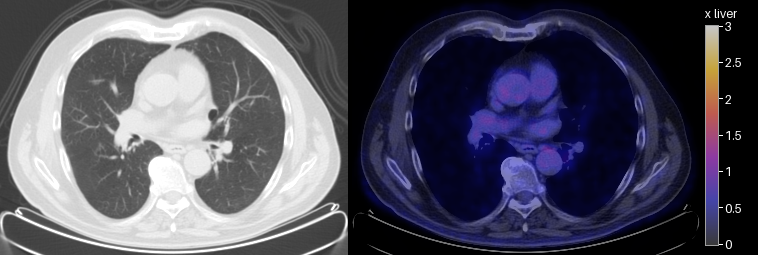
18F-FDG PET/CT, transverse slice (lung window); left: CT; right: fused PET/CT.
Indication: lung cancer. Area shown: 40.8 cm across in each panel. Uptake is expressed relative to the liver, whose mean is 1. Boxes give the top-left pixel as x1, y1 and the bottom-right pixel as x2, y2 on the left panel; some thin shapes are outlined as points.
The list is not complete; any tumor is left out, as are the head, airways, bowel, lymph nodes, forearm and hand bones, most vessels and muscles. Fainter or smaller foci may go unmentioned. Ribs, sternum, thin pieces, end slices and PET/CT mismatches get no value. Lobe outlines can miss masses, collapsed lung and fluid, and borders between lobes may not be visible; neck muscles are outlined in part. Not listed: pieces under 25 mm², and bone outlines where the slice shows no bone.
The slice passes through the chest.
On this slice:
- Lower lobe of the left lung: x1=195 y1=124 x2=284 y2=214; about 0.2 x liver
- Lower lobe of the right lung: x1=66 y1=140 x2=162 y2=218; about 0.2 x liver
- Middle lobe of the right lung: x1=60 y1=83 x2=132 y2=149; about 0.2 x liver
- Upper lobe of the left lung: x1=176 y1=32 x2=285 y2=141; about 0.2 x liver
- Upper lobe of the right lung: x1=64 y1=37 x2=170 y2=91; about 0.1 x liver
- Aorta: x1=144 y1=73 x2=176 y2=105 and x1=183 y1=149 x2=209 y2=176; about 0.7 x liver
- Pulmonary trunk: x1=178 y1=66 x2=203 y2=101; about 0.7 x liver
- Pulmonary artery: x1=124 y1=123 x2=153 y2=135 and x1=223 y1=143 x2=230 y2=151
- Left paraspinal muscles: x1=178 y1=210 x2=208 y2=228; about 0.2 x liver
- Right paraspinal muscles: x1=140 y1=211 x2=168 y2=230; about 0.2 x liver
- Left scapula: outline 312,159 314,159 314,162 310,168 289,188 281,190 297,176 302,165
- Right scapula: outline 36,159 39,159 44,164 56,181 58,185 57,188 37,167 35,163
- Sternum: x1=147 y1=25 x2=183 y2=40
- Vertebrae (parts of two levels): x1=152 y1=159 x2=187 y2=193 and x1=157 y1=201 x2=188 y2=217 and x1=171 y1=224 x2=174 y2=230; about 0.5 x liver
- Right ribs: x1=71 y1=43 x2=90 y2=60 and x1=57 y1=77 x2=63 y2=95 and x1=53 y1=112 x2=59 y2=130 and x1=60 y1=150 x2=70 y2=180 and x1=149 y1=188 x2=156 y2=208
- Left ribs: x1=248 y1=46 x2=274 y2=73 and x1=283 y1=97 x2=290 y2=113 and x1=284 y1=128 x2=292 y2=148 and x1=263 y1=168 x2=281 y2=198